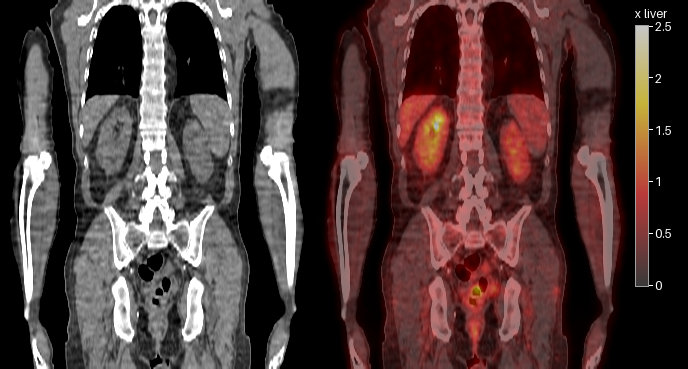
18F-FDG PET/CT, coronal reformat; left: CT; right: fused PET/CT.
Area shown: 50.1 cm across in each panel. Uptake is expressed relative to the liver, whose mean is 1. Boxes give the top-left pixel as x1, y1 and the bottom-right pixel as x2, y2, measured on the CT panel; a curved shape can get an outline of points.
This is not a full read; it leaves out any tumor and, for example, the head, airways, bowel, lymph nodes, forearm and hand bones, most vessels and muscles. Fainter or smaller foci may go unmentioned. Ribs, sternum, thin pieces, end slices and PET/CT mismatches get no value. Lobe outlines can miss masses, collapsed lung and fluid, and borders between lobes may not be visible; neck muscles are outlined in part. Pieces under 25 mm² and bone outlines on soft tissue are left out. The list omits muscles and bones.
The plane lies in the back part of the trunk.
| Structure | Location | Uptake |
|---|---|---|
| left kidney | x1=183 y1=122 x2=212 y2=180 | mean uptake 1.0 times the liver's |
| right kidney | x1=96 y1=106 x2=131 y2=171 | mean uptake 1.2 times the liver's |
| liver | x1=83 y1=97 x2=117 y2=146 | here 0.9 times the whole liver's mean |
| left lower lobe | x1=167 y1=3 x2=226 y2=99 | mean uptake 0.2 times the liver's |
| right lower lobe | x1=86 y1=6 x2=141 y2=99 | mean uptake 0.3 times the liver's |
| right upper lobe | x1=98 y1=6 x2=128 y2=37 | mean uptake 0.3 times the liver's |
| spleen | x1=189 y1=94 x2=229 y2=155 | mean uptake 0.7 times the liver's |
On PET there is increased uptake at x1=117 y1=119 x2=123 y2=130, in or next to the right kidney (peak above 2.5 times the liver's mean, the top of the scale).